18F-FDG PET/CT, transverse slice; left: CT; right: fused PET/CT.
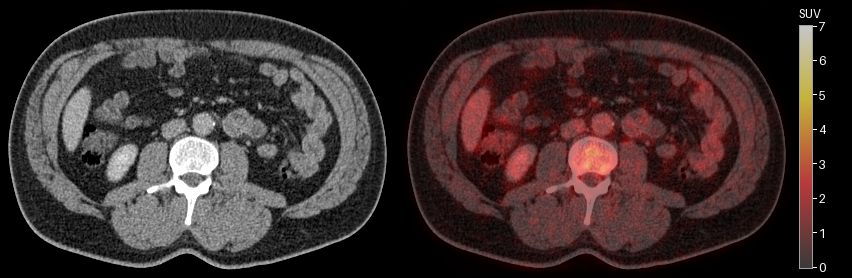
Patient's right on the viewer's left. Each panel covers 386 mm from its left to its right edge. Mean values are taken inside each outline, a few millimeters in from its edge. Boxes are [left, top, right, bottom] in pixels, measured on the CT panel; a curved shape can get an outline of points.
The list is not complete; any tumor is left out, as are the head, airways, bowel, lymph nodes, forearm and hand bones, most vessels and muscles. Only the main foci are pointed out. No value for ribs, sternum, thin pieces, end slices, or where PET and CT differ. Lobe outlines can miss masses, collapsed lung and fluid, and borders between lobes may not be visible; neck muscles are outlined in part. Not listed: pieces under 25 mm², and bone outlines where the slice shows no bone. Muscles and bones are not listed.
Abdomen.
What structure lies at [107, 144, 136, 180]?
Right kidney, SUVmean about 1.9.
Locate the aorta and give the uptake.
At [193, 113, 213, 134]; SUVmean about 1.6.
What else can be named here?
Liver: [62, 87, 90, 151]; SUVmean about 1.6
Inferior vena cava: [162, 119, 186, 137]; SUVmean about 1.5